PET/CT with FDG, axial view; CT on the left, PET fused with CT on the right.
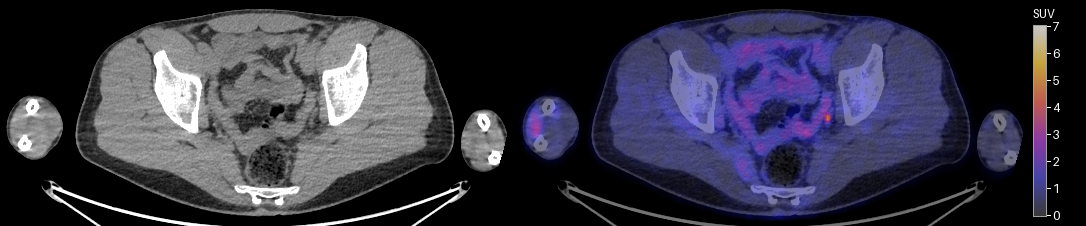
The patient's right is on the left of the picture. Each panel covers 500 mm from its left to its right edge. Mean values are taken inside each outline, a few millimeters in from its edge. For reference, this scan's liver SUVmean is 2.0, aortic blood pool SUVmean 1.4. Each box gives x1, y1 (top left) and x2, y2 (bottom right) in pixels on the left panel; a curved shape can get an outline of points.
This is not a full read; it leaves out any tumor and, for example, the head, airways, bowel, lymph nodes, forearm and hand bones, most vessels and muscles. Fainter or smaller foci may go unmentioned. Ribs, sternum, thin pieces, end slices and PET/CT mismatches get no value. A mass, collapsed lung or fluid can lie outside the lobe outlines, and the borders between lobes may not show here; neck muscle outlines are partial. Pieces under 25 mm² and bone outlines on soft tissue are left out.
The slice passes through the pelvis.
| Structure | Location | Uptake |
|---|---|---|
| left external iliac artery | x1=310 y1=40 x2=319 y2=51 | - |
| right external iliac artery | x1=197 y1=43 x2=208 y2=52 | - |
| left external iliac vein | x1=301 y1=50 x2=314 y2=74 | SUVmean about 1.6, below the liver |
| right external iliac vein | x1=205 y1=52 x2=218 y2=74 | - |
| left gluteus maximus | outline 425,109 424,134 418,146 357,168 319,193 307,191 307,184 316,169 342,142 | SUVmean about 0.6 |
| right gluteus maximus | outline 102,119 191,149 215,166 233,191 233,197 223,199 176,173 111,153 100,141 | SUVmean about 0.7 |
| left gluteus medius | x1=358 y1=41 x2=425 y2=128 | SUVmean about 0.7 |
| right gluteus medius | x1=100 y1=53 x2=144 y2=129 | SUVmean about 0.8 |
| left gluteus minimus | x1=359 y1=44 x2=385 y2=117 | SUVmean about 0.8 |
| right gluteus minimus | x1=132 y1=53 x2=168 y2=121 | SUVmean about 0.9 |
| left iliopsoas | x1=317 y1=24 x2=367 y2=66 | SUVmean about 0.6 |
| right iliopsoas | x1=149 y1=31 x2=202 y2=75 | SUVmean about 0.6 |
| left ilium and acetabulum | x1=322 y1=44 x2=367 y2=125 | SUVmean about 1.0 |
| right ilium and acetabulum | x1=154 y1=51 x2=200 y2=132 | SUVmean about 1.1 |
| sacrum | x1=235 y1=186 x2=298 y2=204 | - |